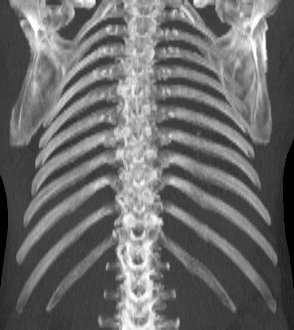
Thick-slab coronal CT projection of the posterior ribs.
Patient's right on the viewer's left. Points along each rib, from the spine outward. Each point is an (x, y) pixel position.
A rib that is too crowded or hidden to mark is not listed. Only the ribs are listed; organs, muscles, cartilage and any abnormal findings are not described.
Right 1st rib: (117, 2) (95, 12)
Right 2nd rib: (116, 11)
Right 3rd rib: (113, 29) (91, 40)
Right 4th rib: (111, 50) (88, 59) (67, 82)
Right 5th rib: (108, 71) (87, 80) (66, 97)
Right 6th rib: (107, 93) (87, 100) (66, 114)
Right 7th rib: (108, 115) (87, 123) (66, 135)
Right 8th rib: (108, 136) (87, 144) (67, 156)
Right 9th rib: (109, 157) (88, 166) (67, 179)
Right 10th rib: (109, 179) (88, 191) (67, 205)
Right 11th rib: (109, 209) (88, 220) (67, 239)
Right 12th rib: (108, 242) (88, 260) (68, 280)
Left 1st rib: (175, 3) (195, 13)
Left 2nd rib: (174, 14) (193, 24) (212, 36)
Left 3rd rib: (171, 34) (191, 39)
Left 4th rib: (169, 51) (189, 56) (208, 66)
Left 5th rib: (167, 72) (187, 73) (208, 81)
Left 6th rib: (166, 90) (187, 93) (207, 99)
Left 7th rib: (166, 113) (187, 115) (208, 122)
Left 8th rib: (166, 135) (187, 139) (208, 147)
Left 9th rib: (167, 159) (188, 164) (209, 174)
Left 10th rib: (167, 178) (188, 188) (209, 201)
Left 11th rib: (167, 207) (188, 219) (208, 233)
Left 12th rib: (167, 242) (188, 261) (210, 278)